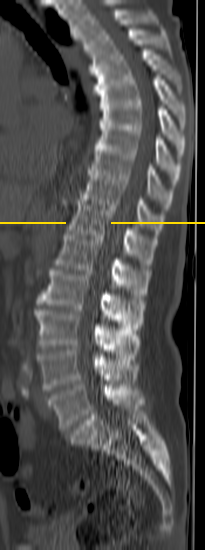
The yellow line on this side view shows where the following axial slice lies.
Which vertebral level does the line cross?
Level: T12.
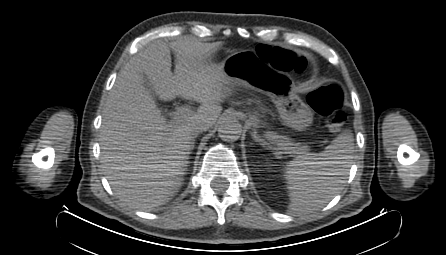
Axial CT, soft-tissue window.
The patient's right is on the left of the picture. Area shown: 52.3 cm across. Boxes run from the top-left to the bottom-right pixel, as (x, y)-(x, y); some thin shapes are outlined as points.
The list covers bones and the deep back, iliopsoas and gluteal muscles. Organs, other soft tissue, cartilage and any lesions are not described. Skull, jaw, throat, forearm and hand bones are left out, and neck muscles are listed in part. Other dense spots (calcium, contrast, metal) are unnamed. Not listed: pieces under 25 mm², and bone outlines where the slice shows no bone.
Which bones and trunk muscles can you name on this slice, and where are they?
Structures:
Part of T11: outline (210, 196) (215, 197) (220, 203) (227, 197) (234, 200) (225, 207) (222, 214) (222, 223) (218, 222) (216, 209) (212, 205) (205, 203)
T12 vertebra: (198, 145)-(242, 205)
Left 7th rib: (352, 92)-(359, 109)
Left 8th rib: (357, 133)-(363, 146)
Left 9th rib: (349, 166)-(356, 181)
Left 10th rib: (324, 196)-(339, 209)
Left 11th rib: (272, 214)-(291, 221)
Left 12th rib: (241, 177)-(247, 187)
Right 7th rib: (107, 74)-(114, 89)
Right 8th rib: (95, 115)-(100, 127)
Right 9th rib: (93, 143)-(98, 156)
Right 10th rib: (102, 178)-(111, 193)
Right 11th rib: (136, 212)-(155, 218)
Right 12th rib: (192, 178)-(198, 187)
Left humerus: (397, 144)-(418, 164)
Right humerus: (33, 147)-(54, 168)
Left deep back muscles: (227, 204)-(273, 228)
Right deep back muscles: (166, 204)-(214, 226)